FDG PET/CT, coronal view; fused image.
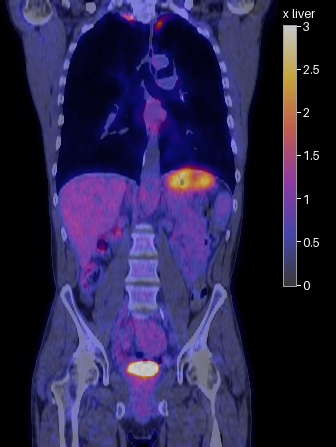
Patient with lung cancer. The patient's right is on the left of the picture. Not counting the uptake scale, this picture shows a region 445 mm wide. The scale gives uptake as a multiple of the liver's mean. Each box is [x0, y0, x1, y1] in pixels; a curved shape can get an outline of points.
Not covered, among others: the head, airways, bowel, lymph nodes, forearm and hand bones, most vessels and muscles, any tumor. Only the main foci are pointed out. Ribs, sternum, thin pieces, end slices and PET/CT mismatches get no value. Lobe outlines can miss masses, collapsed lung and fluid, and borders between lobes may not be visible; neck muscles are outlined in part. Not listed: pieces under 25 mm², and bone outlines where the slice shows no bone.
The plane lies in the middle of the trunk.
Left adrenal gland at [161, 200, 167, 212]. Right adrenal gland: [127, 197, 129, 205]. Urinary bladder [120, 363, 160, 374]: peak above 3 times the liver's mean, the top of the scale. Right kidney: [108, 234, 110, 237]. Liver [59, 175, 125, 268]: mean uptake on this slice 1.1 times the whole liver's mean. The left lower lobe is at [160, 103, 234, 190], mean uptake 0.4 times the liver's. Right lower lobe [56, 91, 146, 193]: mean uptake 0.3 times the liver's. The right middle lobe is at [76, 103, 82, 105] and [64, 106, 68, 108]. Left upper lobe, [153, 16, 226, 118], mean uptake 0.2 times the liver's. The right upper lobe is at [64, 16, 149, 105], mean uptake 0.2 times the liver's. The pancreas is at [167, 191, 188, 212], mean uptake 0.9 times the liver's. The spleen is at [214, 191, 229, 230], mean uptake 0.8 times the liver's. Stomach [164, 166, 214, 196]: mean uptake 2.1 times the liver's outside the focus. Left atrium at [146, 113, 153, 121]. Aorta, [140, 134, 159, 212] and [153, 56, 167, 68], mean uptake 0.7 times the liver's. The left iliac artery is at [159, 306, 167, 321]. Right iliac artery at [116, 316, 122, 324]. The left iliac vein is at [169, 331, 175, 346] and [154, 313, 159, 318]. Right iliac vein: [119, 300, 127, 318] and [111, 325, 118, 340]. Pulmonary artery, [160, 78, 173, 90], mean uptake 0.6 times the liver's. Left gluteus medius, [218, 303, 241, 371], mean uptake 0.3 times the liver's. Right gluteus medius, [37, 303, 64, 387], mean uptake 0.3 times the liver's. Left gluteus minimus, [208, 316, 227, 374], mean uptake 0.3 times the liver's. Right gluteus minimus, outline 66,313 71,316 77,331 76,346 63,371 60,372 58,377 55,377 67,343, mean uptake 0.3 times the liver's. The left iliopsoas is at outline 160,234 162,234 167,244 172,265 175,271 178,272 183,284 187,324 190,325 193,319 199,316 207,306 204,318 183,346 178,346 176,343 176,338 165,312 162,281 159,274 161,253 159,252 158,241, mean uptake 0.3 times the liver's. Right iliopsoas, [81, 238, 127, 343], mean uptake 0.4 times the liver's. Left ilium and acetabulum outline 215,284 221,284 226,296 216,309 216,312 213,313 207,328 205,346 211,355 208,362 206,362 205,358 198,358 193,365 184,365 182,380 179,383 177,380 178,356 202,324 208,312: mean uptake 0.4 times the liver's. Left inferior pubic (ischiopubic) ramus: [157, 400, 167, 415]. The right ilium and acetabulum are at outline 65,284 68,284 70,288 71,299 79,318 82,319 90,333 103,347 108,366 107,383 103,383 101,368 95,368 94,365 88,365 87,362 75,362 76,356 73,353 78,349 80,341 78,328 60,296, mean uptake 0.4 times the liver's. Right inferior pubic (ischiopubic) ramus at [116, 403, 124, 418]. The sacrum is at [136, 316, 144, 318]. Left clavicle at [185, 0, 191, 8]. Right clavicle at [86, 3, 94, 12]. Left femur, [187, 359, 221, 446], mean uptake 0.1 times the liver's. Right femur [51, 359, 98, 446]: mean uptake 0.3 times the liver's. The left humerus is at [228, 0, 253, 15], mean uptake 0.2 times the liver's. Right humerus, [23, 0, 52, 24], mean uptake 0.2 times the liver's. Right scapula at [63, 0, 68, 5]. Vertebrae (parts of six levels), [132, 0, 155, 18] and [138, 19, 148, 21] and [137, 225, 149, 227] and [129, 234, 156, 255] and [126, 259, 158, 280] and [126, 284, 158, 308], mean uptake 0.7 times the liver's. The right ribs are at [108, 0, 119, 8] and [82, 25, 92, 33] and [69, 44, 75, 52] and [64, 59, 68, 68] and [60, 78, 65, 87] and [58, 94, 63, 105] and [59, 116, 63, 124] and [56, 138, 60, 149] and [53, 163, 56, 174] and [53, 194, 56, 205] and [61, 228, 66, 240]. Left ribs at outline 162,3 174,3 174,5 178,6 179,9 183,9 183,12 186,13 186,18 182,18 181,15 178,15 177,12 174,12 173,8 170,8 169,5 162,5 and [198, 28, 208, 37] and [213, 47, 218, 52] and [219, 63, 225, 71] and [222, 78, 228, 87] and [225, 97, 231, 105] and [227, 116, 232, 127] and [231, 141, 236, 152] and [236, 169, 240, 180] and [233, 200, 237, 212].
There is a focus of increased uptake over the stomach (peak uptake 2.7 times the liver's mean), at [170, 175, 199, 187]. A focus of increased uptake lies in the left lung field, in or next to the left upper lobe, at [156, 19, 162, 27]; peak uptake 2.3 times the liver's mean. A focus of increased uptake lies in the chest, right of the midline, next to the right upper lobe, at [124, 16, 132, 21]; peak uptake 1.7 times the liver's mean.